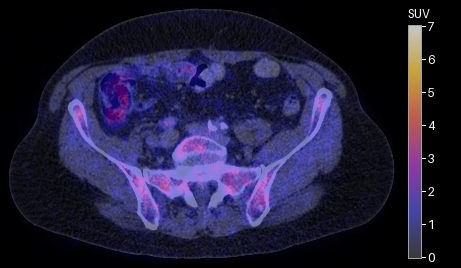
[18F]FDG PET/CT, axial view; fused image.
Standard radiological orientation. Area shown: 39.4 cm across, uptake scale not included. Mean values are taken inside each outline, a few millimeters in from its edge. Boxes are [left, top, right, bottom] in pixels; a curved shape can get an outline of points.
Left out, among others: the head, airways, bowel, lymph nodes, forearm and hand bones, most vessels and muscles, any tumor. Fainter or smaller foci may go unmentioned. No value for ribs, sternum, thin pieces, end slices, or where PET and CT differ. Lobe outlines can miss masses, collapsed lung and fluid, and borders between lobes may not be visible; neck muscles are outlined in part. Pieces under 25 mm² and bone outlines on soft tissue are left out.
Pelvis.
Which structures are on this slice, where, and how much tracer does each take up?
Structures:
Left iliac artery: [208, 120, 227, 132]
Right iliac artery: [162, 116, 175, 129]
Left iliac vein: [187, 123, 229, 144]
Right iliac vein: [159, 130, 177, 147]; SUVmean 0.8
Left deep back muscles: [210, 204, 243, 233]; SUVmean 0.8
Right deep back muscles: [162, 205, 198, 235]; SUVmean 0.8
Left gluteus maximus: [270, 187, 321, 223]; SUVmean 0.8
Right gluteus maximus: [93, 197, 137, 227]; SUVmean 0.6
Left gluteus medius: [273, 108, 341, 198]; SUVmean 1.1
Right gluteus medius: outline 61,125 67,125 91,153 126,180 134,193 134,203 122,203 65,166 58,152; SUVmean 0.9
Left iliacus: outline 309,102 311,129 308,133 274,158 267,161 259,158 265,143 295,126; SUVmean 0.9
Left psoas: [235, 119, 269, 146]; SUVmean 0.7
Right iliopsoas: [88, 114, 157, 162]; SUVmean 0.9
Left ilium: outline 319,88 326,88 331,93 320,127 275,171 267,193 269,209 260,223 252,226 245,210 261,176 262,165 266,167 283,157 312,129 313,103; SUVmean 2.0
Right ilium: outline 75,99 83,105 87,130 98,146 140,170 157,205 158,224 155,229 145,226 138,215 138,199 124,171 88,144 79,132 68,110 68,103; SUVmean 2.0
Sacrum: [142, 159, 260, 207]; SUVmean 2.0
Vertebra: [173, 136, 226, 159]; SUVmean 2.3